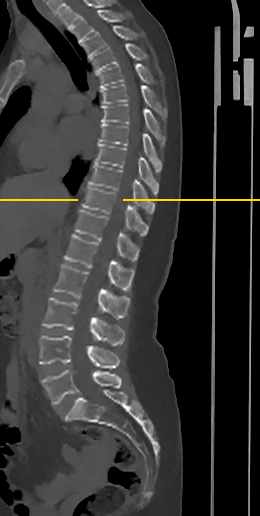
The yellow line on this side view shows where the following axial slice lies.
Level: T11.
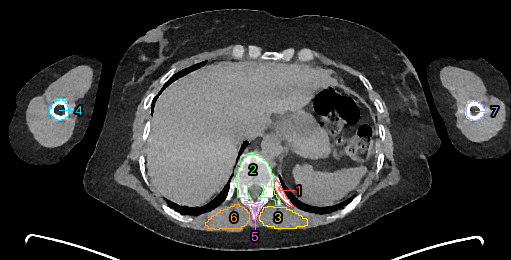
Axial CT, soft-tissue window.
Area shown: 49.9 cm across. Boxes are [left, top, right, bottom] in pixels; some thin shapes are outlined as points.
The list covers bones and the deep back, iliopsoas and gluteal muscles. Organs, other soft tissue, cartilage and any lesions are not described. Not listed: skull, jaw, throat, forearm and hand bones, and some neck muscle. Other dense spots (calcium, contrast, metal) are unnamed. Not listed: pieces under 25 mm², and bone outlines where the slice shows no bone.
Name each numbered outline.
1: left 11th rib
2: T11 vertebra
3: left deep back muscles
4: right humerus
5: T10 vertebra
6: right deep back muscles
7: left humerus
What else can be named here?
Left 6th rib: [360, 76, 370, 88]
Left 7th rib: [376, 99, 383, 112]
Left 8th rib: [379, 125, 384, 140]
Left 9th rib: [377, 155, 383, 171]
Left 10th rib: [327, 195, 359, 218]
Right 6th rib: [160, 69, 173, 81]
Right 7th rib: [143, 93, 153, 108]
Right 8th rib: [143, 122, 149, 140]
Right 9th rib: [140, 156, 147, 183]
Right 10th rib: [163, 206, 192, 221]
Right 11th rib: [226, 182, 235, 201]
Sternum: [262, 53, 279, 58]